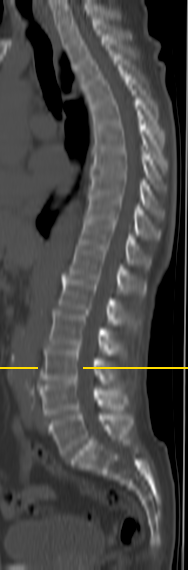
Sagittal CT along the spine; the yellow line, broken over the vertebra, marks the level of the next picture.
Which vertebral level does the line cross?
The slice is at L3.
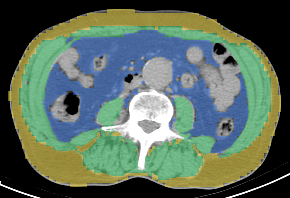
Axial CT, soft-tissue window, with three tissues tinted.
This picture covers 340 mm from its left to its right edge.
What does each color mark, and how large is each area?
Green: skeletal muscle, 163 cm²
Blue: visceral fat, 133 cm²
Yellow: subcutaneous fat, 131 cm²